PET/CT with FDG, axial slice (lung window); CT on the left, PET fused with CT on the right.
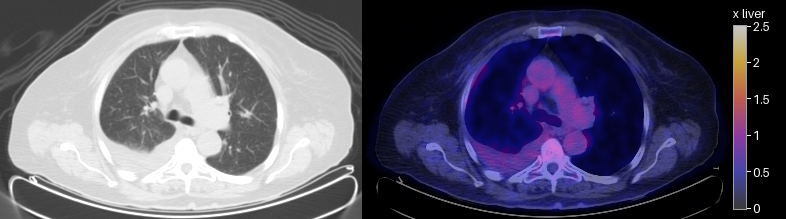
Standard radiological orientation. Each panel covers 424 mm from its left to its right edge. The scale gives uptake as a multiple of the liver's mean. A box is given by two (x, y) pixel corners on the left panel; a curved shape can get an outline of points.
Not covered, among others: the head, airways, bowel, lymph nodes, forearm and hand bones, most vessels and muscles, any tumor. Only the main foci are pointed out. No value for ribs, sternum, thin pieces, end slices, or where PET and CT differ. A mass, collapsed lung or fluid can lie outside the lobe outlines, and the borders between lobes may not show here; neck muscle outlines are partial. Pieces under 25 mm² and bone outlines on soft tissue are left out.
Thoracic level.
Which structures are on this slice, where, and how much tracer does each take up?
Lower lobe of the left lung, (206, 130)-(273, 174), about 0.2 x liver. Upper lobe of the left lung, (183, 35)-(277, 137), about 0.2 x liver. The upper lobe of the right lung is at (100, 39)-(178, 151), about 0.3 x liver. The aorta is at (161, 58)-(189, 88) and (197, 130)-(221, 155), about 0.8 x liver. Pulmonary artery (186, 76)-(225, 129): about 0.9 x liver. Left paraspinal muscles, (191, 179)-(218, 193), about 0.4 x liver. Right paraspinal muscles (153, 179)-(183, 193): about 0.4 x liver. Left scapula: (268, 138)-(308, 180). The right scapula is at outline (63, 143) (70, 143) (86, 165) (99, 170) (111, 181) (116, 183) (110, 185) (102, 173) (84, 165) (78, 158) (76, 152) (72, 149) (61, 149) (60, 147). Sternum at (171, 26)-(197, 37). Vertebrae (parts of two levels): (177, 139)-(197, 158) and outline (179, 150) (192, 155) (196, 165) (212, 175) (214, 180) (196, 176) (158, 181) (162, 174) (176, 166) and (183, 178)-(190, 191). The right ribs are at (95, 76)-(106, 112) and (99, 141)-(111, 162) and (144, 158)-(174, 181) and (120, 171)-(134, 179). Left ribs: (236, 40)-(256, 58) and (278, 104)-(282, 131) and (264, 147)-(277, 168) and outline (200, 158) (209, 167) (222, 174) (245, 176) (251, 179) (245, 183) (220, 179) (200, 167).